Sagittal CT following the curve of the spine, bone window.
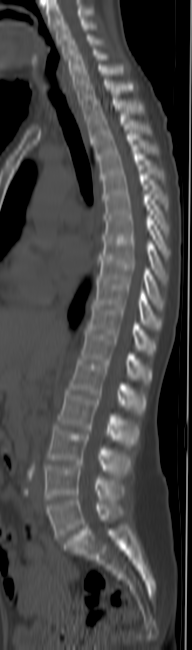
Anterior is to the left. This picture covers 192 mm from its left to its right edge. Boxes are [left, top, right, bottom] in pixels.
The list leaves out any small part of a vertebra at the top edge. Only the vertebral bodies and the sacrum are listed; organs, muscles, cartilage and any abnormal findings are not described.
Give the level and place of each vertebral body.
Vertebral bodies, top to bottom:
- C2: [46, 0, 65, 29] (cut by the top edge)
- C3: [56, 28, 70, 40]
- C4: [62, 43, 77, 56]
- C5: [68, 55, 83, 70]
- C6: [73, 70, 88, 84]
- C7: [77, 85, 94, 101]
- T1: [83, 100, 102, 119]
- T2: [88, 120, 108, 135]
- T3: [94, 138, 115, 154]
- T4: [100, 155, 122, 175]
- T5: [103, 175, 127, 194]
- T6: [104, 195, 130, 214]
- T7: [105, 218, 132, 239]
- T8: [103, 240, 134, 260]
- T9: [100, 260, 131, 284]
- T10: [97, 285, 128, 309]
- T11: [89, 310, 121, 334]
- T12: [82, 335, 114, 360]
- L1: [70, 363, 106, 394]
- L2: [61, 395, 96, 426]
- L3: [48, 430, 87, 460]
- L4: [44, 465, 80, 494]
- L5: [47, 500, 82, 534]
- Sacrum and coccyx: [63, 525, 157, 639]